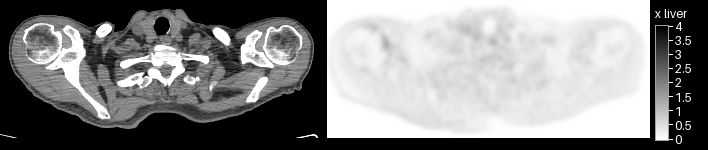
[18F]FDG PET/CT, transverse slice; CT on the left, PET in inverted gray scale on the right.
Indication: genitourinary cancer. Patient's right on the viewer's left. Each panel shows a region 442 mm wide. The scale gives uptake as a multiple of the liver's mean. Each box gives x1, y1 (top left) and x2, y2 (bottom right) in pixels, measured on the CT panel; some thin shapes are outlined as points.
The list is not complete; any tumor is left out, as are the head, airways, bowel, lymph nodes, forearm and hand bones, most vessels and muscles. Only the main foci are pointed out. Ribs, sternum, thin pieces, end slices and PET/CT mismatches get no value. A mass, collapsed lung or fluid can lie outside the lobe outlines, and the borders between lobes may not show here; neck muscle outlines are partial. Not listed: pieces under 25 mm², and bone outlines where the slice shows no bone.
Level of the thoracic inlet.
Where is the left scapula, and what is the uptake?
At x1=241 y1=30 x2=273 y2=67 and x1=247 y1=77 x2=267 y2=101; mean uptake 0.5 times the liver's.
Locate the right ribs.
Outline 151,54 149,61 140,61 125,67 120,65 120,63 124,62 125,60 142,58 and x1=117 y1=73 x2=142 y2=86.
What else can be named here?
Right thyroid lobe: x1=144 y1=19 x2=155 y2=40; mean uptake 0.8 times the liver's
Left deep back muscles: x1=171 y1=79 x2=191 y2=99; mean uptake 0.5 times the liver's
Right scapula: outline 65,26 75,29 82,41 84,55 79,64 80,84 105,108 109,116 107,118 98,115 93,106 68,81 61,68 47,68 61,49 69,47 72,43 70,37 63,31; mean uptake 0.5 times the liver's
Left clavicle: x1=213 y1=27 x2=229 y2=45; mean uptake 0.5 times the liver's
Left thyroid lobe: x1=169 y1=18 x2=179 y2=37; mean uptake 0.7 times the liver's
Left humerus: x1=263 y1=25 x2=301 y2=64; mean uptake 0.2 times the liver's
Right humerus: x1=23 y1=23 x2=61 y2=63; mean uptake 0.3 times the liver's
Right clavicle: x1=96 y1=24 x2=111 y2=37; mean uptake 0.4 times the liver's
Vertebrae (parts of three levels): x1=156 y1=45 x2=173 y2=50 and x1=152 y1=52 x2=184 y2=85 and x1=138 y1=69 x2=158 y2=87 and x1=184 y1=76 x2=194 y2=84; mean uptake 0.7 times the liver's
Right deep back muscles: x1=138 y1=80 x2=162 y2=100; mean uptake 0.5 times the liver's
Left rib: x1=180 y1=53 x2=208 y2=63